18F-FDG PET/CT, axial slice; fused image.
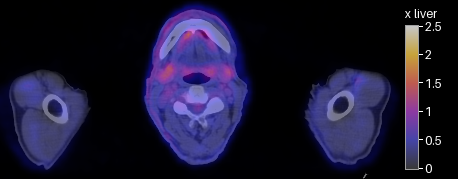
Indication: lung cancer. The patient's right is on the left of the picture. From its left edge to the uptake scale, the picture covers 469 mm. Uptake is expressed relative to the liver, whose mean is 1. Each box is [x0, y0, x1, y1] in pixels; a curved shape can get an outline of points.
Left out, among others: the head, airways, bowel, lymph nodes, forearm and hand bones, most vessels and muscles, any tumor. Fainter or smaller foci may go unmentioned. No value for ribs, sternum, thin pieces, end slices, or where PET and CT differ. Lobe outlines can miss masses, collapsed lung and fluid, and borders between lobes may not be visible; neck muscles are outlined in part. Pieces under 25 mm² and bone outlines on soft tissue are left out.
Level of the middle cervical spine.
Left humerus [327, 91, 353, 120]: mean uptake 0.2 times the liver's. Right humerus, [43, 94, 67, 123], mean uptake 0.3 times the liver's. Cervical vertebrae (parts of two levels): [189, 86, 202, 102] and [201, 93, 207, 102] and [184, 94, 191, 102] and [208, 98, 219, 105] and [174, 102, 185, 112] and outline 216,104 221,104 222,108 204,117 206,126 196,120 190,126 191,119 185,113 179,113 181,109 186,108 192,114 199,115 208,106.